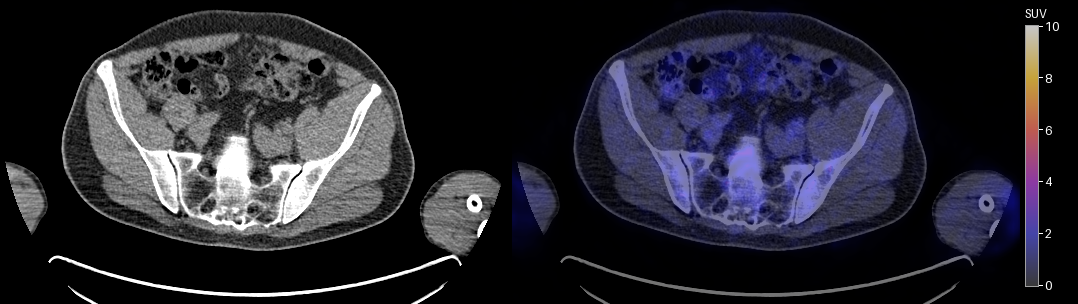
FDG PET/CT, axial view; left: CT; right: fused PET/CT.
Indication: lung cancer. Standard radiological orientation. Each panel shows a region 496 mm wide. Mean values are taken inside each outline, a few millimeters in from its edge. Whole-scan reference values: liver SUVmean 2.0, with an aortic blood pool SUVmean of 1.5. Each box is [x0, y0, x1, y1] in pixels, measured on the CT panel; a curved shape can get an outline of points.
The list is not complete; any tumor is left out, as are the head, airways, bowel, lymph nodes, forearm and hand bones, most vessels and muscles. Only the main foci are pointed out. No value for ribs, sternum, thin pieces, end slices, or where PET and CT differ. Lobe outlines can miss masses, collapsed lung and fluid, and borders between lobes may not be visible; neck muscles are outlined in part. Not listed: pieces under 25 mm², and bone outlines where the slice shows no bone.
The slice passes through the pelvis.
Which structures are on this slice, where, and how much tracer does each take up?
Anatomy and uptake:
Left iliac artery: [281, 123, 291, 133]
Right iliac artery: [198, 112, 217, 125]
Left iliac vein: [255, 126, 291, 153]; SUVmean 1.2, below the liver
Right iliac vein: [188, 121, 208, 140]; SUVmean 1.7, similar to the liver
Right deep back muscles: [194, 218, 217, 228]
Left gluteus maximus: outline 369,186 377,188 380,194 379,201 370,210 310,230 289,233 291,226 320,206 342,200; SUVmean 0.5
Right gluteus maximus: outline 104,174 165,209 174,221 160,221 115,199 103,187 101,175; SUVmean 0.5
Left gluteus medius: outline 383,112 390,114 393,125 384,171 330,196 318,197 324,183 360,148 369,129; SUVmean 0.8
Right gluteus medius: outline 91,94 99,101 106,119 120,139 150,174 150,190 138,190 129,184 109,170 95,153 86,114 86,100; SUVmean 0.8
Left gluteus minimus: outline 375,100 384,105 384,111 368,128 354,153 340,162 354,144 366,111; SUVmean 0.8
Right gluteus minimus: [97, 85, 114, 122]
Left iliopsoas: [292, 85, 367, 159]; SUVmean 0.8
Right iliopsoas: [118, 81, 194, 147]; SUVmean 0.8
Left ilium: outline 372,85 379,86 379,94 365,111 350,147 328,169 307,207 291,221 283,222 284,200 292,181 303,170 304,163 327,155 340,144; SUVmean 1.6
Right ilium: outline 104,60 111,61 120,110 126,124 144,145 155,151 170,151 166,156 176,178 176,211 161,202 146,161 118,124 106,86 97,71; SUVmean 1.4
Sacrum: [171, 137, 299, 230]; SUVmean 1.3